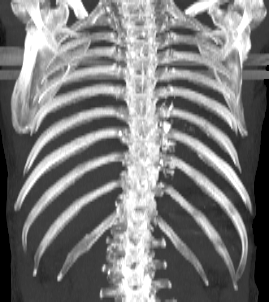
CT, coronal projection of the back half of the rib cage (maximum intensity).
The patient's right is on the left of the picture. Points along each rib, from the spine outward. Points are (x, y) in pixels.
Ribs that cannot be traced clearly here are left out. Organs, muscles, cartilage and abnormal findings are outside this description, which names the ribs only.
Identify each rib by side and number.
Right 1st rib: (105, 4)
Left 1st rib: (163, 4)
Right 2nd rib: (107, 14) (86, 17)
Left 2nd rib: (165, 15) (186, 16)
Right 3rd rib: (109, 24)
Left 3rd rib: (167, 24) (188, 25) (209, 31)
Right 4th rib: (111, 35) (92, 40)
Left 4th rib: (170, 39) (191, 40)
Right 5th rib: (112, 51) (91, 54)
Left 5th rib: (170, 57) (191, 57)
Right 6th rib: (111, 69) (90, 73) (69, 79)
Left 6th rib: (169, 75) (190, 75) (210, 82)
Right 7th rib: (109, 89) (89, 92) (68, 98)
Left 7th rib: (168, 91) (188, 94) (209, 104)
Right 8th rib: (110, 110) (89, 116) (69, 123)
Left 8th rib: (168, 111) (190, 117) (212, 131)
Right 9th rib: (112, 131) (92, 138) (71, 149)
Left 9th rib: (170, 134) (192, 143) (213, 160)
Right 10th rib: (113, 156) (91, 164) (69, 179)
Left 10th rib: (171, 160) (191, 172) (209, 189)
Right 11th rib: (110, 186) (87, 198) (63, 219)
Left 11th rib: (168, 189) (186, 205) (204, 223)
Right 12th rib: (104, 226) (81, 246) (61, 273)
Left 12th rib: (162, 225) (181, 247) (203, 275)